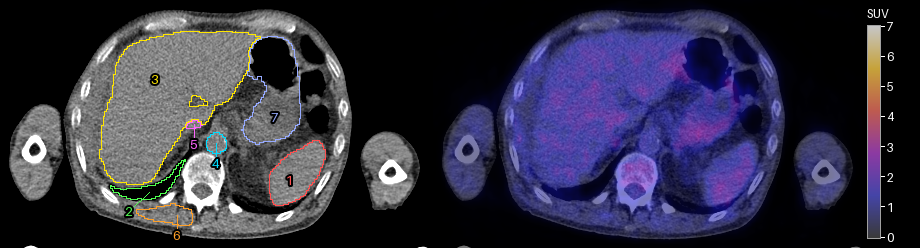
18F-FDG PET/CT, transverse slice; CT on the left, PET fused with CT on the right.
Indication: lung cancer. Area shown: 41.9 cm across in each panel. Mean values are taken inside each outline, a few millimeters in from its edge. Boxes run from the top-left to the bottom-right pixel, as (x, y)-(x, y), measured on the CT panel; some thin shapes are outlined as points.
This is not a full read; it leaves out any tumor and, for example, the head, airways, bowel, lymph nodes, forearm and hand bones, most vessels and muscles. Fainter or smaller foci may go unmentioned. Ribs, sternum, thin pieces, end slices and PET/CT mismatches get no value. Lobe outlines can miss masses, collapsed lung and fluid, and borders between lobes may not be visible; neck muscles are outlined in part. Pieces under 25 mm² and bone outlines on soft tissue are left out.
Level of the lung bases and upper abdomen.
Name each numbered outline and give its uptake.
1: spleen, mean SUV 1.8
2: lower lobe of the right lung
3: liver, mean SUV 1.6
4: aorta, mean SUV 1.4
5: IVC
6: right paraspinal muscles, mean SUV 1.0
7: stomach with its contents, mean SUV 1.3
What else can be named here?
Left adrenal: (240, 146)-(246, 158)
Right adrenal: (169, 129)-(189, 156)
Upper lobe of the left lung: (303, 40)-(317, 58)
Left paraspinal muscles: (203, 209)-(265, 232); mean SUV 1.0
Left humerus: (379, 159)-(406, 184); mean SUV 0.5
Right humerus: (22, 135)-(45, 163); mean SUV 0.5
Vertebra: (183, 152)-(223, 210); mean SUV 2.0
Right ribs: (98, 45)-(112, 61) and (81, 83)-(89, 96) and (72, 109)-(78, 125) and (76, 146)-(85, 171) and (103, 188)-(118, 202) and (160, 193)-(174, 203)
Left ribs: (327, 56)-(339, 76) and (338, 100)-(346, 118) and (333, 136)-(343, 155) and (315, 172)-(329, 195) and (229, 203)-(241, 212) and (276, 211)-(291, 221)